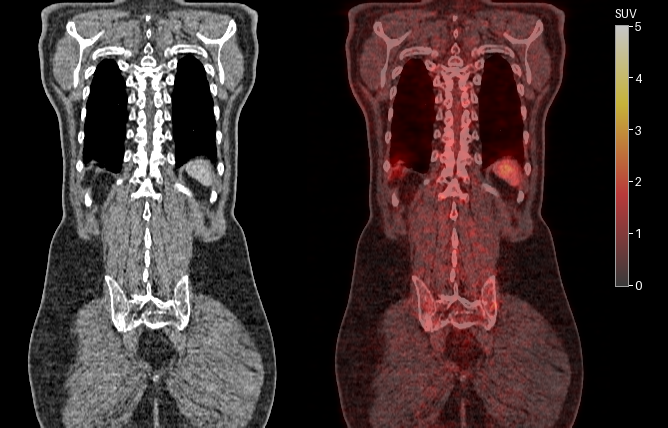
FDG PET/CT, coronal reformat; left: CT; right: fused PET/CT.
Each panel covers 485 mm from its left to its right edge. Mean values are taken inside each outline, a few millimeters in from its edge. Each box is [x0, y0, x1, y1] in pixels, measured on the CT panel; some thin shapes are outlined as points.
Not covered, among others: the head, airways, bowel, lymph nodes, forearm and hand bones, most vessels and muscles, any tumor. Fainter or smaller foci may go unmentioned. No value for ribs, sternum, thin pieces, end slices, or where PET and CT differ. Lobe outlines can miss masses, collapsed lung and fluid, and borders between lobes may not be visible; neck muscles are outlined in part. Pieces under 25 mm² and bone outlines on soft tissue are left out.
The plane lies in the back part of the trunk.
Outlined structures:
Lower lobe of the left lung: [172, 54, 215, 164]; mean SUV 0.5
Lower lobe of the right lung: [82, 60, 127, 172]; mean SUV 0.5
Spleen: [185, 158, 212, 185]; mean SUV 1.9
Left paraspinal muscles: [150, 184, 190, 296] and [151, 21, 171, 59]; mean SUV 0.8
Right paraspinal muscles: [103, 188, 144, 294] and [123, 21, 144, 61]; mean SUV 0.8
Left gluteus maximus: [167, 295, 252, 427]; mean SUV 0.5
Right gluteus maximus: [68, 298, 144, 427]; mean SUV 0.6
Right gluteus medius: [103, 285, 106, 296]
Left iliac bone: [174, 274, 189, 326]; mean SUV 1.4
Right iliac bone: [104, 276, 125, 329]; mean SUV 1.2
Sacrum and coccyx: [122, 283, 183, 331] and [153, 375, 157, 380]; mean SUV 1.1
Left scapula: outline 232,19 234,31 220,47 218,56 223,71 223,82 221,82 217,61 219,47 217,44 211,44 210,42 205,44 199,38 199,34 208,39 220,39; mean SUV 0.9
Right scapula: outline 68,23 73,24 75,31 82,39 94,38 99,34 92,44 81,51 75,85 73,73 79,61 79,45 78,41 71,37 67,31; mean SUV 0.8
Vertebrae (parts of 15 levels): [146, 17, 149, 20] and [147, 30, 149, 37] and [144, 43, 151, 53] and [164, 49, 171, 57] and [124, 51, 130, 57] and [141, 56, 155, 67] and [127, 64, 168, 80] and [134, 79, 145, 93] and [151, 81, 165, 91] and [136, 94, 144, 108] and [154, 94, 161, 106] and [136, 111, 145, 130] and [154, 111, 163, 130] and [134, 130, 146, 147] and [153, 130, 163, 147] and [133, 148, 146, 175] and [150, 148, 165, 175] and [130, 167, 139, 183] and [156, 171, 161, 183] and [136, 178, 155, 196] and [131, 193, 135, 200] and [156, 193, 161, 200] and [143, 201, 149, 219] and [145, 227, 150, 247] and [145, 250, 149, 266] and [143, 270, 147, 281]; mean SUV 1.2
Right ribs: [92, 47, 123, 59] and [119, 60, 127, 70] and [84, 68, 94, 78] and [126, 75, 132, 85] and [82, 88, 88, 98] and [128, 94, 135, 102] and [81, 109, 85, 119] and [129, 109, 135, 119] and [127, 130, 133, 138] and [78, 131, 83, 142] and [124, 150, 130, 160] and [76, 160, 81, 170] and [84, 193, 89, 205]
Left ribs: [172, 45, 206, 57] and [167, 60, 176, 68] and [205, 66, 212, 76] and [166, 75, 173, 83] and [211, 84, 215, 95] and [163, 92, 169, 102] and [214, 107, 218, 119] and [164, 111, 169, 119] and [216, 131, 220, 142] and [165, 131, 170, 140] and [167, 154, 173, 164] and [218, 163, 223, 174] and [175, 184, 189, 194] and [210, 191, 215, 202]